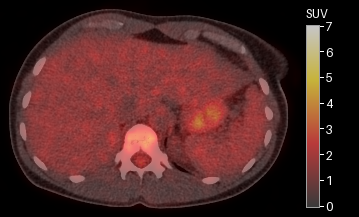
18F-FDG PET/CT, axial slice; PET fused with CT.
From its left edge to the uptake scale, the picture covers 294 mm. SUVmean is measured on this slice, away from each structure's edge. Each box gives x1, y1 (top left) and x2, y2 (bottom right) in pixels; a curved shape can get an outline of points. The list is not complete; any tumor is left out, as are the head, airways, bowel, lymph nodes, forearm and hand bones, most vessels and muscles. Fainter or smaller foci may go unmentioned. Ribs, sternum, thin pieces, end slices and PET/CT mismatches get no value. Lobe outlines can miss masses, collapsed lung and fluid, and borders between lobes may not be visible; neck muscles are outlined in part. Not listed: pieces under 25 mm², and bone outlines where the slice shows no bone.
Abdomen.
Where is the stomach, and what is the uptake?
At x1=182 y1=98 x2=228 y2=132; SUVmean 2.8.
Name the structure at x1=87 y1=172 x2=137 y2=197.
Right deep back muscles, SUVmean 0.6.
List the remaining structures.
Aorta: x1=149 y1=107 x2=172 y2=129; SUVmean 1.3
Vertebra: x1=120 y1=124 x2=164 y2=179; SUVmean 2.7
Right ribs: x1=35 y1=58 x2=44 y2=74 and x1=22 y1=92 x2=31 y2=106 and x1=19 y1=122 x2=24 y2=138 and x1=116 y1=155 x2=120 y2=162 and x1=35 y1=156 x2=44 y2=168 and x1=70 y1=176 x2=83 y2=182
Liver: x1=27 y1=32 x2=242 y2=171; SUVmean 1.6
Left ribs: x1=259 y1=78 x2=268 y2=92 and x1=266 y1=107 x2=271 y2=118 and x1=266 y1=130 x2=271 y2=145 and x1=160 y1=154 x2=169 y2=166 and x1=243 y1=158 x2=254 y2=171 and x1=204 y1=178 x2=218 y2=183
Left deep back muscles: x1=146 y1=173 x2=205 y2=200; SUVmean 0.6
Spleen: x1=184 y1=87 x2=263 y2=174; SUVmean 1.7
Inferior vena cava: x1=121 y1=109 x2=132 y2=118